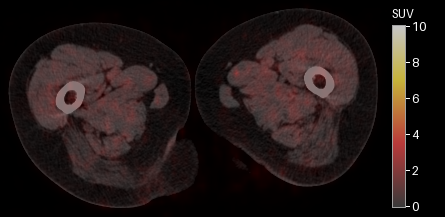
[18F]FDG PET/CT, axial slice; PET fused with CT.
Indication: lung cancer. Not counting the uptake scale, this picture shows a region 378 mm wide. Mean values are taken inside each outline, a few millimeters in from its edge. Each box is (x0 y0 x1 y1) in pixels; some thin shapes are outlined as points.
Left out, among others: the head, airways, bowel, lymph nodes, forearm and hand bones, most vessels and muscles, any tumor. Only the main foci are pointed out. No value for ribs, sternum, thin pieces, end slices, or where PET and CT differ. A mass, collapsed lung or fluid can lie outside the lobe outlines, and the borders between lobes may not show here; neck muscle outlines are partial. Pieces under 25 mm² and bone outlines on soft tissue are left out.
Level of the upper thighs, below the pelvic bones.
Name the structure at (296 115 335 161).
Left gluteus maximus, SUVmean 0.5.
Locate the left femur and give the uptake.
At (304 66 333 97); SUVmean 0.8.
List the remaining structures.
Right femur: (56 81 84 113); SUVmean 0.8
Right gluteus maximus: (69 138 127 182); SUVmean 0.4